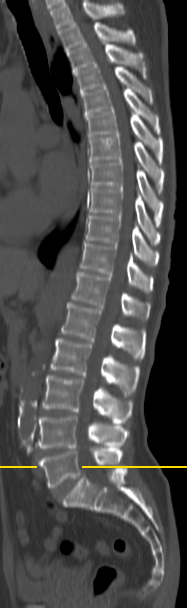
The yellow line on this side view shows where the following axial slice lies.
The line runs through the body of L5.
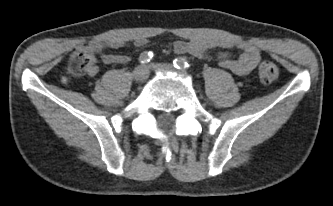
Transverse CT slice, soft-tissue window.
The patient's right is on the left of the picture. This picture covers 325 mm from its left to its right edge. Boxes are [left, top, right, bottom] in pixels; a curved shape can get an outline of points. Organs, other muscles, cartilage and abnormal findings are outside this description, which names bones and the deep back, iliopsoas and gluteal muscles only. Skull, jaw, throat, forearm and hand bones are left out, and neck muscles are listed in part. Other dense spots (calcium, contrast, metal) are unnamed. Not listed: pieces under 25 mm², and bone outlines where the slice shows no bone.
[{"structure": "L5 vertebra", "location": "[125, 73, 210, 120] and [137, 117, 158, 137] and [177, 117, 194, 134]"}, {"structure": "left ilium", "location": "outline 303,71 309,74 308,88 286,97 248,124 235,137 230,157 221,171 211,175 208,157 225,123 269,106"}, {"structure": "right ilium", "location": "outline 25,69 75,109 105,119 123,155 120,174 108,170 99,141 87,124 45,95 30,88 24,89 22,73"}, {"structure": "sacrum", "location": "[111, 116, 121, 131] and [209, 119, 220, 133]"}, {"structure": "left deep back muscles", "location": "[173, 140, 205, 179]"}, {"structure": "right deep back muscles", "location": "[126, 136, 161, 178]"}, {"structure": "left gluteus maximus", "location": "[235, 157, 247, 163]"}, {"structure": "right gluteus maximus", "location": "[78, 155, 98, 166]"}, {"structure": "left gluteus medius", "location": "outline 294,94 301,96 297,107 267,140 248,151 235,149 238,138 249,127"}, {"structure": "right gluteus medius", "location": "outline 29,92 50,101 84,125 95,137 96,151 85,150 59,135 31,103"}, {"structure": "left psoas", "location": "[203, 69, 236, 105]"}, {"structure": "left iliacus", "location": "outline 277,89 280,91 262,107 238,116 229,114 246,102"}, {"structure": "right iliopsoas", "location": "[48, 70, 131, 113]"}]